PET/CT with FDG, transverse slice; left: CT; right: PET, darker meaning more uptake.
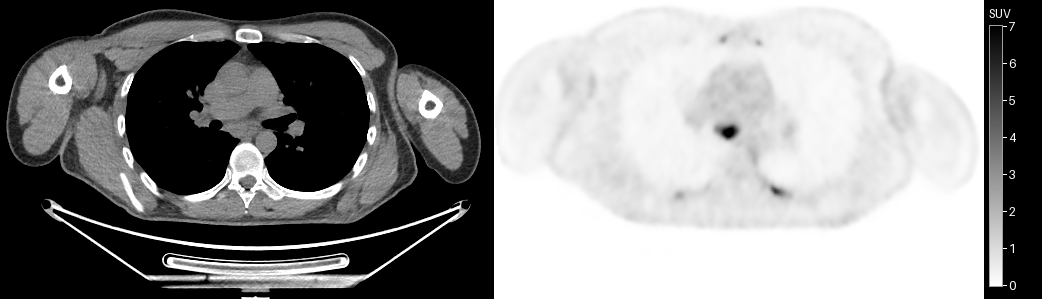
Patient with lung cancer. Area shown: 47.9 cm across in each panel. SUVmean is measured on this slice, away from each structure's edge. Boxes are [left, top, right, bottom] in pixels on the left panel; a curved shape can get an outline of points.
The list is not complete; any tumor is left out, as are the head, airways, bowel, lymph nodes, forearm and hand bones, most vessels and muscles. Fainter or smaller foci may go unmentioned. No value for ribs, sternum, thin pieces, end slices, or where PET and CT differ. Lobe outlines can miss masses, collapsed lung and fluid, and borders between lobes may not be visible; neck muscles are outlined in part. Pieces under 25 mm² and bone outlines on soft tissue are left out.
Thoracic level.
Lower lobe of the left lung [264, 129, 364, 191]: mean SUV 0.3. The lower lobe of the right lung is at [146, 129, 237, 194], mean SUV 0.4. The upper lobe of the left lung is at [249, 43, 368, 140], mean SUV 0.3. Upper lobe of the right lung, [126, 41, 237, 169], mean SUV 0.3. Aorta, [217, 63, 247, 92] and [255, 130, 276, 152], mean SUV 1.3. Pulmonary artery, [204, 68, 277, 119] and [292, 122, 304, 135], mean SUV 1.3. Left paraspinal muscles, [251, 196, 290, 214], mean SUV 0.8. The right paraspinal muscles are at [209, 195, 242, 214], mean SUV 0.7. Left humerus [418, 90, 441, 117]: mean SUV 0.3. Right humerus, [49, 65, 71, 93], mean SUV 0.4. The right scapula is at [120, 174, 142, 210]. Sternum: [236, 29, 261, 42]. The vertebrae (parts of two levels) are at outline 240,146 255,149 262,160 260,179 266,188 279,195 279,198 273,198 262,188 252,191 257,179 249,173 236,180 242,190 229,187 236,173 252,171 258,166 259,157 253,149 243,147 234,153 and [240, 193, 254, 206]. Right ribs at [121, 75, 131, 96] and [118, 117, 124, 135] and [123, 149, 132, 168] and outline 228,169 230,172 229,181 215,194 203,199 194,200 188,198 213,188 223,179 and [142, 174, 159, 195]. The left ribs are at [351, 58, 364, 76] and [367, 94, 374, 111] and [367, 128, 375, 143] and [353, 155, 366, 177] and outline 265,169 277,184 293,191 315,192 337,185 339,187 333,194 320,198 282,195 264,180.
Focal uptake in the chest, near the midline, next to the lower lobe of the right lung, at [221, 123, 245, 139]: peak above the display maximum of SUV 7. There is a focus of increased uptake in a left rib (SUV up to 5.7 here), at [278, 188, 286, 195].